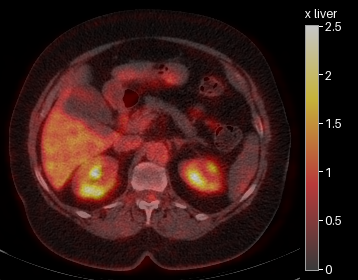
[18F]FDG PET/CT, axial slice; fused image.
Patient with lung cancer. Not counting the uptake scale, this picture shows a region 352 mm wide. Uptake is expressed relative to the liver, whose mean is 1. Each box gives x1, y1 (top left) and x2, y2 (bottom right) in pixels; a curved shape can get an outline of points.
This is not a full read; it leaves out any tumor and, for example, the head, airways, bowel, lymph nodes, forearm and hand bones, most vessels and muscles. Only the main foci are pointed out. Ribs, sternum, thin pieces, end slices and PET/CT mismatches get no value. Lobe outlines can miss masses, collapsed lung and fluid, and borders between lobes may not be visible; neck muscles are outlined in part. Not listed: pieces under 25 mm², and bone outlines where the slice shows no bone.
The slice passes through the abdomen.
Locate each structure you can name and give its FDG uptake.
On this slice:
- Left adrenal gland: x1=172 y1=138 x2=187 y2=149
- Gallbladder: x1=69 y1=84 x2=109 y2=121; mean uptake 0.4 times the liver's
- Left kidney: x1=178 y1=157 x2=220 y2=192; mean uptake 1.5 times the liver's
- Right kidney: x1=71 y1=156 x2=118 y2=196; mean uptake 1.3 times the liver's
- Liver: x1=41 y1=65 x2=116 y2=188 and x1=111 y1=61 x2=151 y2=80; here 1.1 times the whole liver's mean
- Pancreas: outline 146,96 155,97 178,109 195,127 196,135 206,144 188,141 172,116 163,110 152,109 147,117 139,117 144,109
- Spleen: x1=228 y1=134 x2=257 y2=200
- Stomach: x1=132 y1=63 x2=187 y2=85 and x1=105 y1=78 x2=124 y2=100; mean uptake 0.5 times the liver's
- Aorta: x1=146 y1=142 x2=166 y2=163; mean uptake 0.8 times the liver's
- Inferior vena cava: x1=114 y1=136 x2=141 y2=151; mean uptake 0.8 times the liver's
- Portal and splenic vein: x1=126 y1=114 x2=155 y2=131
- Left deep back muscles: x1=152 y1=208 x2=203 y2=237; mean uptake 0.3 times the liver's
- Right deep back muscles: x1=92 y1=209 x2=143 y2=236; mean uptake 0.4 times the liver's
- Vertebrae (parts of two levels): x1=139 y1=163 x2=151 y2=166 and x1=132 y1=174 x2=166 y2=191 and x1=139 y1=201 x2=158 y2=223
- Right ribs: x1=36 y1=171 x2=47 y2=191 and x1=104 y1=202 x2=120 y2=208 and x1=77 y1=211 x2=89 y2=217
- Left ribs: x1=255 y1=120 x2=262 y2=135 and x1=240 y1=185 x2=254 y2=201 and x1=175 y1=203 x2=185 y2=208 and x1=196 y1=214 x2=207 y2=219
On PET there is increased uptake at x1=190 y1=173 x2=201 y2=184, in or next to the left kidney (peak above 2.5 times the liver's mean, the top of the scale). On PET there is increased uptake at x1=84 y1=187 x2=100 y2=195 and x1=91 y1=168 x2=99 y2=177, in or next to the right kidney (brightest of these: peak above 2.5 times the liver's mean, the top of the scale).